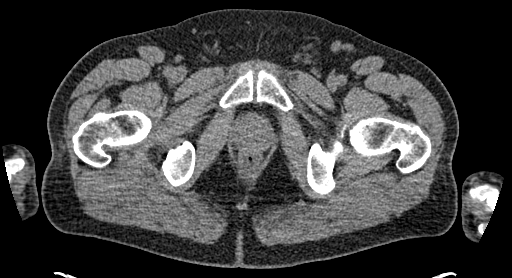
CT, axial slice, soft-tissue window.
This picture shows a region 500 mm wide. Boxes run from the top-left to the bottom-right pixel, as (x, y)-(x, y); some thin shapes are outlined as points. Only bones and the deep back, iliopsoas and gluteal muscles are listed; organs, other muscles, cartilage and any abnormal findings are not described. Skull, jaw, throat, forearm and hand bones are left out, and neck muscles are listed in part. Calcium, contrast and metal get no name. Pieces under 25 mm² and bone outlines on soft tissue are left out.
Pelvis.
[{"structure": "left ischium", "location": "(308, 144)-(336, 194)"}, {"structure": "left pubic bone", "location": "(257, 70)-(291, 111)"}, {"structure": "right ischium", "location": "(163, 141)-(194, 186)"}, {"structure": "right pubic bone", "location": "(220, 70)-(253, 108)"}, {"structure": "left femur", "location": "(342, 116)-(430, 167)"}, {"structure": "right femur", "location": "(72, 109)-(151, 167)"}, {"structure": "left gluteus maximus", "location": "(258, 173)-(428, 243)"}, {"structure": "right gluteus maximus", "location": "(78, 172)-(222, 240)"}, {"structure": "left iliopsoas", "location": "(346, 89)-(387, 112)"}, {"structure": "right iliopsoas", "location": "(124, 82)-(160, 104)"}]